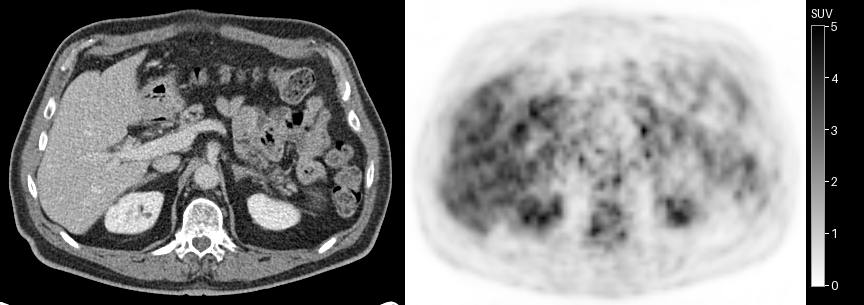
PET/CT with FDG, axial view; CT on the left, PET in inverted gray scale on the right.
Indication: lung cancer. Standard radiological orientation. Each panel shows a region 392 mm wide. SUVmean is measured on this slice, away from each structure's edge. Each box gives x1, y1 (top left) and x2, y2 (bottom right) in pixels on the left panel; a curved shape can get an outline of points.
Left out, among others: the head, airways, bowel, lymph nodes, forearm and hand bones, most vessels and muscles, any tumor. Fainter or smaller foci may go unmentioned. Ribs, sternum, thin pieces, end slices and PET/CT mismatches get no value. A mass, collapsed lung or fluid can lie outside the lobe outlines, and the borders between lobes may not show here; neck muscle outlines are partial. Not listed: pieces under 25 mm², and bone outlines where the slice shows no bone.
Abdomen.
| Structure | Location | Uptake |
|---|---|---|
| left adrenal gland | x1=232 y1=163 x2=260 y2=181 | - |
| right adrenal gland | x1=141 y1=173 x2=158 y2=184 | - |
| left kidney | x1=247 y1=193 x2=300 y2=230 | SUVmean about 2.9 |
| right kidney | x1=104 y1=191 x2=163 y2=233 | SUVmean about 3.3 |
| liver | x1=38 y1=51 x2=151 y2=233 | SUVmean about 2.9 |
| pancreas | x1=179 y1=105 x2=203 y2=128 and x1=247 y1=151 x2=268 y2=168 and x1=270 y1=168 x2=294 y2=188 and x1=278 y1=185 x2=286 y2=192 | SUVmean about 1.5 |
| stomach | x1=141 y1=76 x2=183 y2=116 | SUVmean about 1.7 |
| aorta | x1=195 y1=165 x2=218 y2=187 | SUVmean about 2.4 |
| inferior vena cava | x1=153 y1=154 x2=180 y2=172 | SUVmean about 1.7 |
| portal and splenic vein | outline 205,119 220,123 221,130 202,130 186,147 151,158 113,156 125,143 143,145 | SUVmean about 2.4 |
| left deep back muscles | x1=205 y1=256 x2=285 y2=279 | SUVmean about 0.8 |
| right deep back muscles | x1=121 y1=256 x2=195 y2=278 | SUVmean about 0.7 |
| vertebra | x1=176 y1=199 x2=223 y2=259 | SUVmean about 2.8 |
| right ribs | x1=44 y1=99 x2=55 y2=116 and x1=39 y1=133 x2=46 y2=148 and x1=28 y1=174 x2=35 y2=196 and x1=61 y1=233 x2=77 y2=245 and x1=152 y1=235 x2=181 y2=255 | - |
| left ribs | x1=344 y1=82 x2=349 y2=98 and x1=349 y1=111 x2=358 y2=128 and x1=367 y1=162 x2=372 y2=185 and x1=222 y1=236 x2=237 y2=250 and x1=321 y1=239 x2=335 y2=252 | - |
Increased uptake in or close to the right kidney lies at x1=134 y1=216 x2=140 y2=221; peak SUV 4.7 in this picture.